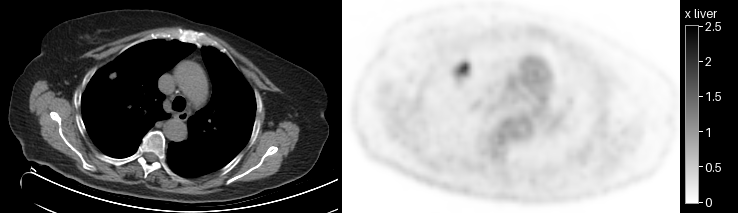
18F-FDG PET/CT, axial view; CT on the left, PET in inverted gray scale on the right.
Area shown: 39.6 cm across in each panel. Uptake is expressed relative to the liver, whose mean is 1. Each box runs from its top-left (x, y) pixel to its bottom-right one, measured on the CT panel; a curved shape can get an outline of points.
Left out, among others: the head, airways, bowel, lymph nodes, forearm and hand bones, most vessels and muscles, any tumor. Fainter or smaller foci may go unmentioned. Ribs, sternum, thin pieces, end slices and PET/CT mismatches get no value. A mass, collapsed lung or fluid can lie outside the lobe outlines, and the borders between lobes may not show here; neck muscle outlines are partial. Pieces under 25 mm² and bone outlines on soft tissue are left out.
Chest.
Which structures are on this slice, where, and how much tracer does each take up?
[{"structure": "left lower lobe", "location": "(168, 137) to (215, 177)", "uptake": "mean uptake 0.3 times the liver's"}, {"structure": "right lower lobe", "location": "(92, 134) to (143, 157)"}, {"structure": "left upper lobe", "location": "(188, 47) to (255, 169)", "uptake": "mean uptake 0.3 times the liver's"}, {"structure": "right upper lobe", "location": "(82, 39) to (195, 138) and (156, 101) to (159, 107)", "uptake": "mean uptake 0.2 times the liver's"}, {"structure": "aorta", "location": "(175, 61) to (208, 101) and (162, 119) to (187, 141)", "uptake": "mean uptake 0.8 times the liver's"}, {"structure": "left deep back muscles", "location": "(149, 171) to (171, 186)", "uptake": "mean uptake 0.4 times the liver's"}, {"structure": "right deep back muscles", "location": "(120, 164) to (142, 179)", "uptake": "mean uptake 0.4 times the liver's"}, {"structure": "left scapula", "location": "(228, 147) to (277, 182)"}, {"structure": "right scapula", "location": "outline (52, 112) (55, 112) (60, 118) (60, 128) (64, 138) (91, 166) (89, 169) (83, 166) (81, 158) (61, 136) (59, 124) (52, 118)"}, {"structure": "sternum", "location": "(179, 30) to (200, 44)"}, {"structure": "vertebrae (parts of two levels)", "location": "(142, 131) to (164, 157) and (139, 158) to (144, 162) and (139, 161) to (159, 176) and (153, 162) to (159, 165)", "uptake": "mean uptake 0.8 times the liver's"}, {"structure": "right ribs", "location": "(122, 35) to (153, 51) and (83, 69) to (94, 85) and (75, 93) to (80, 107) and (76, 115) to (85, 135) and outline (139, 148) (139, 156) (125, 163) (117, 165) (102, 159) (102, 156) (113, 159) (125, 159) (135, 154)"}, {"structure": "left ribs", "location": "(216, 45) to (232, 61) and (256, 93) to (261, 110) and (251, 121) to (258, 144) and (222, 154) to (241, 174) and (161, 157) to (172, 175)"}]
A focus of increased uptake lies in the right lung field, in or next to the right upper lobe, at (117, 64) to (125, 73); peak uptake 1.9 times the liver's mean.